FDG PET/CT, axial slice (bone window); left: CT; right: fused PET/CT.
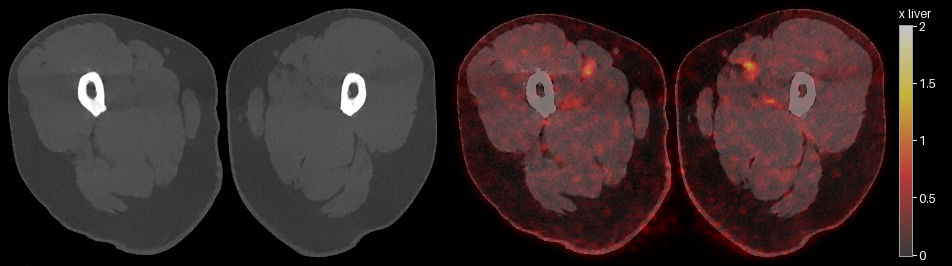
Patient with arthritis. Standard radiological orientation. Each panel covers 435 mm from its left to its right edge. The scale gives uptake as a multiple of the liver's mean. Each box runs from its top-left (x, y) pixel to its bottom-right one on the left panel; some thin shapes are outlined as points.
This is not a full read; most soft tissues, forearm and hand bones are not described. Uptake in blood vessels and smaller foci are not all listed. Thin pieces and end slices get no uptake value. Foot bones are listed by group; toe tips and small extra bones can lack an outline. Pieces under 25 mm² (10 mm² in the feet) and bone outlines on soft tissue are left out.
The slice passes through the thighs.
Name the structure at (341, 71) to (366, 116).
Left femur, mean uptake 0.1 times the liver's.
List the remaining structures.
Right femur: (76, 69) to (105, 116); mean uptake 0.1 times the liver's